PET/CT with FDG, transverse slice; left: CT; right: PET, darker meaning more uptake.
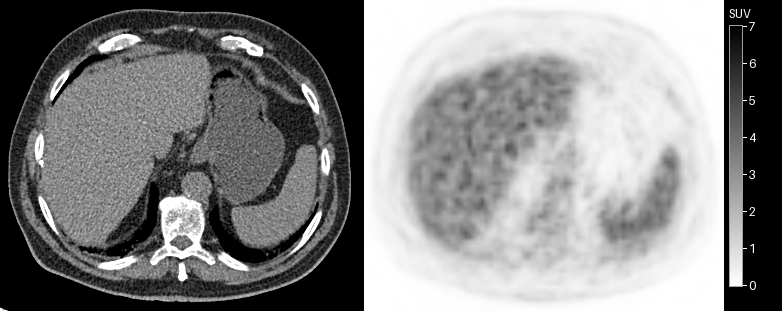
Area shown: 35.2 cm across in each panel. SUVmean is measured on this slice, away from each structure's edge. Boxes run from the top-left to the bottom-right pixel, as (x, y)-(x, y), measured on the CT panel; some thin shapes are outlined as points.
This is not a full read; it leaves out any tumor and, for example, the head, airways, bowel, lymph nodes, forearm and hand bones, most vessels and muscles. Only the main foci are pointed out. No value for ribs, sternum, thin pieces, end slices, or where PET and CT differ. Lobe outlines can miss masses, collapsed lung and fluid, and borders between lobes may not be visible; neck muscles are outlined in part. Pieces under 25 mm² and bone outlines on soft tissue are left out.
Lower chest and upper abdomen.
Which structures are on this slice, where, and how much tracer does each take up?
| Structure | Location | Uptake |
|---|---|---|
| liver | (42, 53)-(212, 244) | SUVmean 3.2 |
| left lower lobe | outline (213, 210) (216, 210) (224, 232) (234, 242) (257, 250) (272, 250) (309, 223) (301, 235) (277, 255) (261, 261) (242, 261) (222, 247) (210, 221) | - |
| right lower lobe | outline (151, 187) (158, 193) (158, 204) (155, 224) (149, 235) (124, 255) (108, 255) (108, 248) (129, 239) (144, 226) (150, 209) | - |
| right middle lobe | (68, 56)-(99, 81) | - |
| spleen | (231, 145)-(317, 246) | SUVmean 3.2 |
| stomach | (202, 65)-(284, 204) | SUVmean 0.6 |
| aorta | (182, 171)-(212, 199) | SUVmean 2.4 |
| inferior vena cava | (150, 142)-(169, 156) | - |
| left deep back muscles | (187, 259)-(240, 283) | SUVmean 0.8 |
| right deep back muscles | (128, 259)-(176, 276) | SUVmean 1.0 |
| vertebrae (parts of two levels) | (150, 197)-(213, 264) and (179, 262)-(186, 280) | SUVmean 2.2 |
| right ribs | (50, 73)-(67, 99) and (36, 136)-(43, 166) and (39, 197)-(58, 233) and (100, 256)-(137, 269) | - |
| left ribs | (302, 85)-(318, 113) and (322, 150)-(329, 175) and (288, 213)-(320, 255) and (217, 252)-(246, 269) | - |